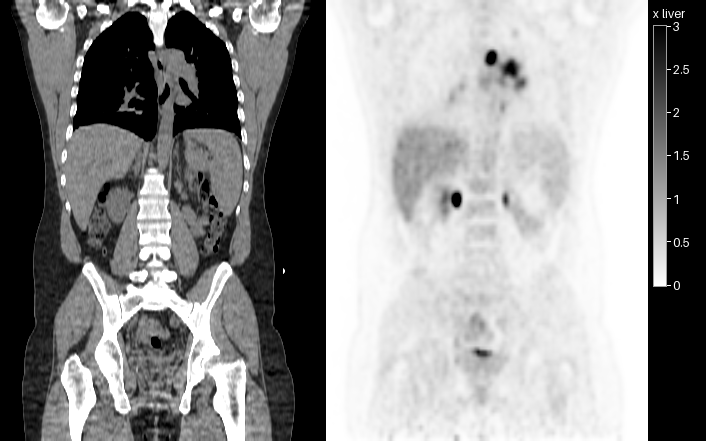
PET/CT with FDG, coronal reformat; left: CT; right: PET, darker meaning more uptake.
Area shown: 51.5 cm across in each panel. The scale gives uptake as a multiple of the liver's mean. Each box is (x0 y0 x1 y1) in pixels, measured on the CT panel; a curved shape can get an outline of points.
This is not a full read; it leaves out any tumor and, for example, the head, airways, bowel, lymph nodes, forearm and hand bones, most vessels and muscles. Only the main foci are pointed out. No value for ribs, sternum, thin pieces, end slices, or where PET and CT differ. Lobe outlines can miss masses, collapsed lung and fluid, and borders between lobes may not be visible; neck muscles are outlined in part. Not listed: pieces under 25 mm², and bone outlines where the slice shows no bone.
The plane lies in the middle of the trunk.
| Structure | Location | Uptake |
|---|---|---|
| left adrenal gland | (175 144 178 155) and (177 163 179 174) | - |
| right adrenal gland | (131 156 139 174) | - |
| right kidney | (107 188 124 224) | mean uptake 1.3 times the liver's |
| liver | (65 125 140 230) | mean uptake on this slice 1.1 times the whole liver's mean |
| left lower lobe | (173 91 240 137) | mean uptake 0.3 times the liver's |
| right lower lobe | (73 66 156 140) | mean uptake 0.4 times the liver's |
| left upper lobe | (165 13 235 93) | mean uptake 0.3 times the liver's |
| right upper lobe | (80 13 153 83) | mean uptake 0.3 times the liver's |
| spleen | (184 128 241 215) | mean uptake 0.6 times the liver's |
| aorta | (157 100 173 168) and (167 50 183 71) | mean uptake 0.6 times the liver's |
| pulmonary artery | outline 181,66 184,66 185,69 188,69 188,71 196,81 196,87 194,87 194,84 191,80 189,80 187,75 184,74 183,71 181,71 | no mean, as the focus overlaps it |
| left gluteus medius | (221 275 256 356) | mean uptake 0.2 times the liver's |
| right gluteus medius | (56 275 91 362) | mean uptake 0.3 times the liver's |
| left gluteus minimus | (211 307 234 359) | mean uptake 0.2 times the liver's |
| right gluteus minimus | (80 310 101 356) | - |
| left psoas | (170 203 196 274) | mean uptake 0.2 times the liver's |
| left iliopsoas | (192 272 210 299) | mean uptake 0.2 times the liver's |
| right psoas | (112 203 137 274) | mean uptake 0.3 times the liver's |
| right iliopsoas | (100 272 115 290) | - |
| left ilium, acetabulum and ischium | outline 222,263 227,263 230,266 231,274 224,281 220,293 214,300 208,319 210,337 219,352 217,356 212,356 211,359 206,359 202,363 205,371 200,381 192,385 188,412 181,412 179,403 187,387 187,363 193,343 193,335 191,328 187,324 187,319 195,303 204,303 209,296 214,275 | mean uptake 0.3 times the liver's |
| right ilium, acetabulum and ischium | outline 85,263 91,263 103,281 106,293 115,294 118,297 122,324 118,331 115,332 115,337 122,360 123,390 129,403 128,412 119,412 116,409 108,378 103,374 95,356 95,350 104,331 103,313 100,300 97,299 94,293 91,281 83,274 | mean uptake 0.4 times the liver's |
| sacrum | (119 285 191 321) | mean uptake 0.6 times the liver's |
| left clavicle | (210 6 221 15) | - |
| right clavicle | (97 6 107 12) | - |
| left femur | (202 353 245 440) | mean uptake 0.3 times the liver's |
| right femur | (61 357 95 440) | mean uptake 0.3 times the liver's |
| left humerus | (249 0 280 33) | mean uptake 0.2 times the liver's |
| right humerus | (37 0 68 27) | mean uptake 0.2 times the liver's |
| left scapula | (233 9 240 21) | - |
| right scapula | (78 6 85 15) | - |
| vertebrae (parts of 9 levels) | (135 0 171 12) and (173 0 182 2) and (149 13 166 27) and (151 28 164 43) and (150 169 155 171) and (141 175 166 193) and (138 200 170 218) and (138 222 170 243) and (140 247 169 265) and (130 269 147 280) and (147 269 176 287) | mean uptake 0.7 times the liver's |
| right ribs | (128 0 133 5) and (143 13 148 15) and (101 22 110 30) and (84 41 90 49) and (77 56 82 65) and (75 72 79 80) and (72 88 77 96) and (70 106 75 115) and (67 125 71 140) and (62 150 66 162) and (61 175 64 184) and (66 203 69 209) | - |
| left ribs | (180 0 193 12) and (169 13 173 18) and (206 22 217 33) and (226 41 232 52) and (232 59 237 71) and (233 75 238 87) and (238 91 243 102) and (238 109 243 121) and (241 128 246 143) and (244 156 249 168) and (244 181 247 190) and (236 206 238 212) | - |
Focal uptake in the chest, near the midline, next to the aorta, at (158 50 170 65): peak above 3 times the liver's mean, the top of the scale. A focus of increased uptake lies in the chest, left of the midline, next to the aorta and the left upper lobe, at (173 59 193 83); peak above 3 times the liver's mean, the top of the scale. A focus of increased uptake lies at the edge of the pulmonary artery, at (194 78 199 83); peak uptake 2.1 times the liver's mean. There is a focus of increased uptake in the chest, left of the midline, next to the pulmonary artery (peak uptake 1.6 times the liver's mean), at (189 84 190 87).
There is also increased uptake at (125 191 134 205), (149 350 161 356) and (178 197 180 202) (brightest of these: peak above 3 times the liver's mean, the top of the scale).